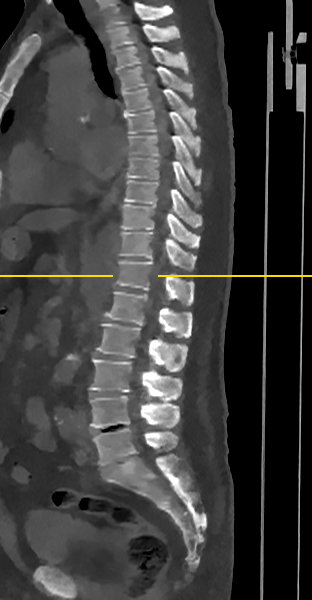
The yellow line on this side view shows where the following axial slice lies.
The line crosses the T12 vertebral body.
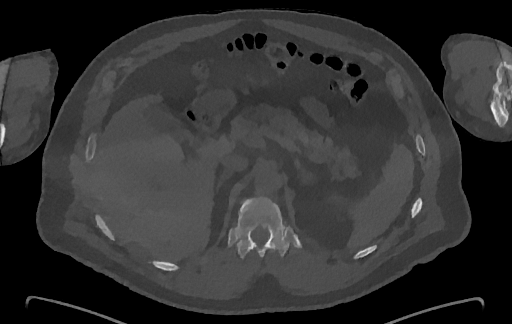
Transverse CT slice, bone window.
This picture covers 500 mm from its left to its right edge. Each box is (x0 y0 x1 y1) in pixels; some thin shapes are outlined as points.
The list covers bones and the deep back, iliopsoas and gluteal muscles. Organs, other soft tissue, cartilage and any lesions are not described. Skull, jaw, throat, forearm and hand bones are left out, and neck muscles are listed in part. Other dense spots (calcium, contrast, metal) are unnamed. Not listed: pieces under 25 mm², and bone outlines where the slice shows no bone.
| Structure | Location |
|---|---|
| T12 vertebra | (235 198 288 259) and (258 249 263 256) |
| left 9th rib | (417 135 425 156) |
| left 10th rib | (411 198 420 217) |
| left 11th rib | (352 246 374 259) |
| left 12th rib | (285 228 300 247) |
| right 9th rib | (86 137 94 162) |
| right 10th rib | (97 215 114 240) |
| right 11th rib | (154 261 179 270) |
| right 12th rib | (228 230 236 244) |
| left humerus | (490 60 511 125) |
| right humerus | (0 122 5 147) |
| left deep back muscles | (268 252 347 290) |
| right deep back muscles | (177 252 257 294) |